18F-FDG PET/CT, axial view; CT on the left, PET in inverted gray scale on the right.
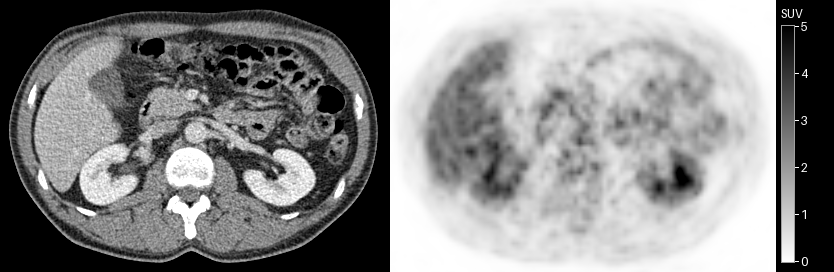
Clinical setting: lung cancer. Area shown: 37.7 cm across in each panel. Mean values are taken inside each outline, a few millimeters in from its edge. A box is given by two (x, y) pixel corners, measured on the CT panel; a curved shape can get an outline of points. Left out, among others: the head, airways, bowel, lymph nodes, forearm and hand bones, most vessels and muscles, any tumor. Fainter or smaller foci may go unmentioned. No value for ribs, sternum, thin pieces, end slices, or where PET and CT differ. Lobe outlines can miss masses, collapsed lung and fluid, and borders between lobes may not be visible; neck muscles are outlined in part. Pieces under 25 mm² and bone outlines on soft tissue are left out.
Abdomen.
[{"structure": "gallbladder", "location": "(89, 66)-(123, 107)", "uptake": "SUVmean 1.6, below the liver"}, {"structure": "left kidney", "location": "(244, 149)-(315, 205)", "uptake": "SUVmean 3.3, above the liver"}, {"structure": "right kidney", "location": "(79, 145)-(137, 204)", "uptake": "SUVmean 3.2, above the liver"}, {"structure": "liver", "location": "(35, 40)-(121, 191)", "uptake": "SUVmean 2.7"}, {"structure": "pancreas", "location": "(150, 88)-(194, 116)", "uptake": "SUVmean 2.4, similar to the liver"}, {"structure": "aorta", "location": "(184, 122)-(206, 142)", "uptake": "SUVmean 2.4, similar to the liver"}, {"structure": "inferior vena cava", "location": "(149, 120)-(175, 138)", "uptake": "SUVmean 1.7, below the liver"}, {"structure": "left deep back muscles", "location": "(198, 206)-(278, 247)", "uptake": "SUVmean 0.7"}, {"structure": "right deep back muscles", "location": "(95, 208)-(181, 248)", "uptake": "SUVmean 0.7"}, {"structure": "left psoas", "location": "(216, 157)-(235, 195)", "uptake": "SUVmean 0.7"}, {"structure": "right psoas", "location": "(144, 160)-(161, 193)", "uptake": "SUVmean 0.9"}, {"structure": "vertebrae (parts of two levels)", "location": "(167, 148)-(212, 185) and (167, 196)-(177, 208) and (201, 196)-(209, 208) and (173, 202)-(205, 238)", "uptake": "SUVmean 1.5"}, {"structure": "right ribs", "location": "(29, 85)-(35, 102) and (38, 169)-(46, 187) and (76, 206)-(94, 215)"}, {"structure": "left ribs", "location": "(355, 94)-(362, 118) and (335, 179)-(343, 196) and (283, 213)-(298, 218)"}]
On PET there is increased uptake at (285, 166)-(300, 186), in or next to the left kidney (peak above SUV 5, the top of the scale).